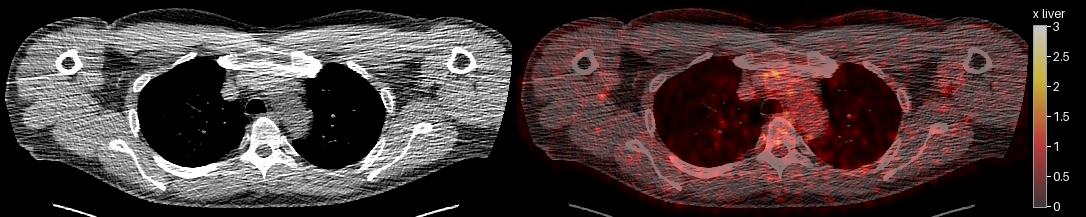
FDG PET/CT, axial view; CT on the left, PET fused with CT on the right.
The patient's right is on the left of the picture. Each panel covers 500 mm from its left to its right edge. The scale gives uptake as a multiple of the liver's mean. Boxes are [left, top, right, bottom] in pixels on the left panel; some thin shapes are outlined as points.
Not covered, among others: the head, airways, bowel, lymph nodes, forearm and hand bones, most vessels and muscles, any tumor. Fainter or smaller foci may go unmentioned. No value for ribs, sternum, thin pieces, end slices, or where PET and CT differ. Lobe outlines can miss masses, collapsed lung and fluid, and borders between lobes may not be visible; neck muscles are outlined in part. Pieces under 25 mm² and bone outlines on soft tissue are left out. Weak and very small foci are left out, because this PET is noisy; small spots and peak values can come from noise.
The slice passes through the chest.
The left lower lobe is at [316, 164, 332, 168]. The left upper lobe is at [293, 67, 383, 168], mean uptake 0.3 times the liver's. Right upper lobe [140, 60, 248, 166]: mean uptake 0.3 times the liver's. The aorta is at [285, 107, 303, 126]. Left deep back muscles [269, 165, 302, 187]: mean uptake 0.5 times the liver's. Right deep back muscles, [224, 164, 259, 187], mean uptake 0.5 times the liver's. Left humerus [447, 47, 475, 73]: mean uptake 0.1 times the liver's. Right humerus, [55, 49, 82, 74], mean uptake 0.1 times the liver's. The left scapula is at outline 420,122 429,123 430,130 417,134 400,158 369,179 368,176 374,169 386,165 404,150 415,126. Right scapula: outline 116,139 121,139 126,143 142,171 150,178 161,182 164,185 163,189 142,175 128,153 111,147 110,143. Sternum: [234, 47, 294, 72]. Vertebra, [241, 119, 296, 177], mean uptake 0.8 times the liver's. Right ribs: [174, 53, 196, 64] and [134, 74, 150, 90] and [129, 110, 137, 135] and [243, 136, 248, 145] and outline 154,156 186,168 223,163 207,173 189,177 169,172 155,161. The left ribs are at [308, 56, 320, 76] and [348, 61, 367, 76] and [381, 90, 393, 110] and [281, 137, 295, 154] and [360, 139, 384, 169].